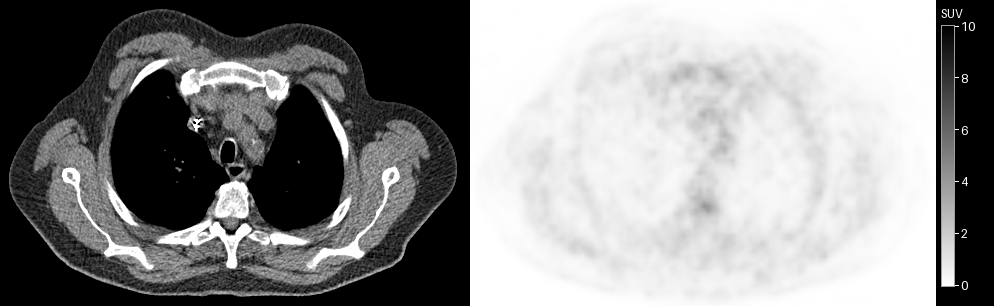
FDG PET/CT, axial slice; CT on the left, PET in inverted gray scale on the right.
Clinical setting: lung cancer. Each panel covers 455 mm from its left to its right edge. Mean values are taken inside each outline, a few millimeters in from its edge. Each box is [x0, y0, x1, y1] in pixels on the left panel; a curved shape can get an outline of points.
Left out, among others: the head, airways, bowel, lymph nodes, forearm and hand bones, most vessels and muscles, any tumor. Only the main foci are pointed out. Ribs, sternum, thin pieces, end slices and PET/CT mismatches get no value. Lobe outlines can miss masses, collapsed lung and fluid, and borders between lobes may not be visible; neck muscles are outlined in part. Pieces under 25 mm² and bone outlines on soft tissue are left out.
The slice passes through the chest.
Upper lobe of the left lung [248, 87, 342, 229]: mean SUV 0.5. Upper lobe of the right lung, [112, 72, 228, 228], mean SUV 0.5. Left paraspinal muscles [238, 239, 273, 263]: mean SUV 1.4. Right paraspinal muscles, [189, 239, 224, 263], mean SUV 1.3. The left scapula is at outline 392,167 397,170 398,179 388,187 381,210 358,240 363,254 359,257 330,254 309,265 322,248 348,245 374,219 384,196 382,174, mean SUV 1.1. Right scapula outline 66,168 78,172 80,198 94,223 114,243 139,247 151,267 131,254 104,253 108,240 82,209 75,187 63,179: mean SUV 1.1. Sternum: [199, 62, 264, 89]. Vertebrae (parts of two levels) [215, 182, 248, 217] and [192, 222, 224, 244] and [237, 224, 250, 232] and outline 249,229 250,231 237,241 234,249 236,264 232,268 226,264 228,263 228,249 218,235 224,233 233,236 248,232 and [249, 232, 268, 243]: mean SUV 2.5. Right ribs: [131, 59, 167, 91] and [109, 190, 136, 224] and outline 208,220 207,226 193,235 188,243 162,241 165,236. Left ribs at [275, 75, 288, 98] and outline 325,102 344,132 347,142 347,157 345,158 343,157 342,145 329,120 and [328, 199, 348, 228] and [270, 233, 305, 243].